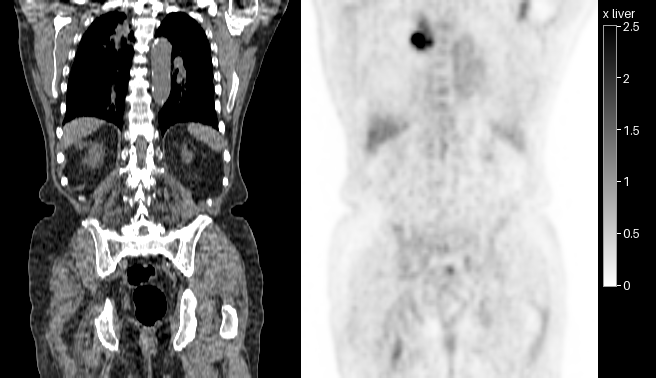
FDG PET/CT, coronal slice; left: CT; right: PET, darker meaning more uptake.
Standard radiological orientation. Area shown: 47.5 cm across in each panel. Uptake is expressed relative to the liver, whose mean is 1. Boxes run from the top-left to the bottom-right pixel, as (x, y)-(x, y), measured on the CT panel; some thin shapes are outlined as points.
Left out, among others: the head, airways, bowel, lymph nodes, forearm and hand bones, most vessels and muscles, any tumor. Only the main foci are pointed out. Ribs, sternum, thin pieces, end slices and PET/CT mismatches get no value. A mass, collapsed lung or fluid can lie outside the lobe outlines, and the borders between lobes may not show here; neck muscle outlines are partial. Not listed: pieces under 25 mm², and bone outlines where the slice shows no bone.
The plane lies in the back part of the trunk.
On this slice:
Left kidney: (184, 147)-(191, 161)
Right kidney: (85, 144)-(101, 165)
Liver: (61, 119)-(101, 149); here 1.1 times the whole liver's mean
Left lower lobe: (159, 69)-(217, 133); mean uptake 0.4 times the liver's
Right lower lobe: (64, 56)-(131, 127); mean uptake 0.4 times the liver's
Left upper lobe: (155, 12)-(213, 86); mean uptake 0.3 times the liver's
Right upper lobe: (77, 12)-(133, 55); mean uptake 0.3 times the liver's
Spleen: (188, 125)-(221, 152); mean uptake 0.8 times the liver's
Aorta: (151, 37)-(171, 102); mean uptake 0.8 times the liver's
Pulmonary artery: (178, 62)-(184, 74)
Left deep back muscles: (151, 184)-(178, 221); mean uptake 0.3 times the liver's
Right deep back muscles: (105, 191)-(130, 227)
Right gluteus maximus: (48, 256)-(77, 377); mean uptake 0.3 times the liver's
Left gluteus medius: (198, 225)-(242, 302); mean uptake 0.3 times the liver's
Right gluteus medius: (71, 228)-(94, 280); mean uptake 0.3 times the liver's
Left gluteus minimus: (203, 287)-(206, 293)
Left ilium: (178, 216)-(210, 277); mean uptake 0.5 times the liver's
Left hip bone: (173, 287)-(196, 349); mean uptake 0.5 times the liver's
Right ilium: (82, 222)-(112, 277); mean uptake 0.7 times the liver's
Right hip bone: (94, 300)-(118, 349); mean uptake 0.5 times the liver's
Sacrum: (105, 231)-(182, 268); mean uptake 0.6 times the liver's
Left clavicle: (198, 0)-(212, 5)
Right clavicle: (73, 0)-(83, 2)
Left femur: (220, 306)-(237, 340); mean uptake 0.2 times the liver's
Left humerus: (228, 0)-(257, 24); mean uptake 0.1 times the liver's
Left scapula: (225, 12)-(243, 36) and (227, 72)-(237, 111) and (209, 3)-(216, 15); mean uptake 0.4 times the liver's
Right scapula: outline (55, 16) (66, 16) (67, 19) (73, 16) (73, 21) (70, 24) (64, 24) (55, 37) (54, 86) (56, 96) (53, 96); mean uptake 0.3 times the liver's
Vertebrae (parts of 17 levels): (135, 0)-(147, 5) and (149, 0)-(161, 5) and (124, 0)-(142, 15) and outline (153, 6) (163, 6) (163, 8) (160, 8) (159, 11) (156, 12) (156, 15) (153, 16) (153, 18) (156, 19) (154, 24) (153, 21) (140, 21) (140, 19) (153, 18) and (136, 19)-(153, 36) and (137, 34)-(149, 46) and (136, 47)-(147, 52) and (138, 56)-(142, 58) and (138, 59)-(142, 61) and (138, 69)-(142, 71) and (132, 72)-(146, 86) and (129, 87)-(149, 99) and (129, 100)-(150, 115) and (129, 116)-(151, 127) and (129, 128)-(153, 143) and (146, 144)-(153, 161) and (129, 147)-(135, 161) and (120, 159)-(162, 186) and (126, 175)-(130, 186) and (151, 178)-(155, 183) and (135, 184)-(143, 199) and (124, 197)-(126, 202) and (131, 200)-(147, 221) and outline (141, 216) (143, 219) (145, 219) (146, 222) (151, 222) (149, 227) (147, 224) (139, 224) (136, 230) (133, 231) (133, 233) (128, 233) (126, 228) (128, 228) (129, 225) (131, 228) (135, 228) (137, 222) (140, 221) and (153, 225)-(159, 230) and (131, 225)-(135, 227) and (149, 225)-(153, 233) and (159, 225)-(164, 230) and (134, 231)-(137, 233); mean uptake 0.7 times the liver's
Right ribs: (103, 0)-(123, 8) and (86, 19)-(91, 24) and (132, 19)-(135, 24) and (74, 34)-(79, 43) and (69, 50)-(74, 58) and (63, 66)-(68, 74) and (61, 84)-(66, 93) and (61, 103)-(64, 115) and (57, 128)-(61, 136) and (125, 134)-(128, 136) and (121, 150)-(127, 158) and (58, 153)-(62, 161) and (61, 178)-(66, 183) and (79, 197)-(83, 199)
Left ribs: (167, 6)-(177, 11) and (189, 12)-(202, 21) and (157, 19)-(158, 24) and (206, 31)-(211, 36) and (211, 44)-(216, 52) and (212, 56)-(217, 65) and (214, 72)-(219, 80) and (215, 84)-(220, 96) and (215, 100)-(219, 111) and (219, 122)-(224, 133) and (155, 131)-(156, 136) and (225, 150)-(229, 161) and (157, 153)-(161, 155) and (223, 178)-(227, 186)
Focal uptake in the right lung field, in or next to the right upper lobe, at (109, 22)-(132, 49): peak over 2.5 x liver, where the scale ends.